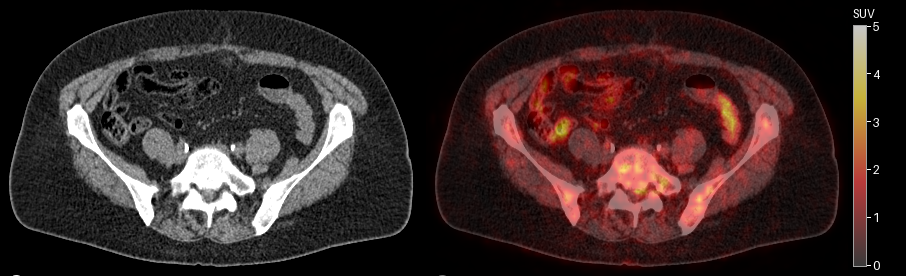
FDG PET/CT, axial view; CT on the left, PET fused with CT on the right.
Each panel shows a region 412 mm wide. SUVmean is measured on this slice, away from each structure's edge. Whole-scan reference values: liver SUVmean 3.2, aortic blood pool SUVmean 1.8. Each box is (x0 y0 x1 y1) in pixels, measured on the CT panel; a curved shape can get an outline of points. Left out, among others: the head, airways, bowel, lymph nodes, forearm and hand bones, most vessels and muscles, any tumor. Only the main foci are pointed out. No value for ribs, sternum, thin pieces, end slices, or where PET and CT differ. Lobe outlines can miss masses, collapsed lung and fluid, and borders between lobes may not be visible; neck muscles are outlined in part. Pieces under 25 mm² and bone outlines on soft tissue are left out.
Pelvis.
[{"structure": "left iliac artery", "location": "(231 144 244 155)"}, {"structure": "right iliac artery", "location": "(177 139 187 150)"}, {"structure": "left iliac vein", "location": "(216 144 230 155)"}, {"structure": "right iliac vein", "location": "(176 148 186 163)"}, {"structure": "left deep back muscles", "location": "(213 213 249 241)", "uptake": "SUVmean about 0.8"}, {"structure": "right deep back muscles", "location": "(157 202 202 240)", "uptake": "SUVmean about 0.9"}, {"structure": "left gluteus medius", "location": "(282 139 352 214)", "uptake": "SUVmean about 0.9"}, {"structure": "right gluteus medius", "location": "(71 144 133 207)", "uptake": "SUVmean about 0.9"}, {"structure": "left psoas", "location": "(243 131 278 167)", "uptake": "SUVmean about 1.2"}, {"structure": "left iliacus", "location": "outline 325,125 326,138 315,157 301,169 276,180 277,171 288,159 303,156 310,150", "uptake": "SUVmean about 1.1"}, {"structure": "right psoas", "location": "(143 130 176 164)", "uptake": "SUVmean about 0.8"}, {"structure": "right iliacus", "location": "outline 102,147 141,167 146,173 146,180 140,180 120,169 103,152", "uptake": "SUVmean about 1.1"}, {"structure": "left ilium", "location": "outline 336,102 346,105 350,111 352,132 349,137 340,141 290,188 275,220 262,234 256,235 254,216 268,188 303,171 319,155 327,138 330,111", "uptake": "SUVmean about 1.7"}, {"structure": "right ilium", "location": "outline 74,104 81,105 87,114 93,138 107,158 130,178 155,187 150,196 153,217 149,224 140,217 133,194 125,182 98,153 68,130 66,111", "uptake": "SUVmean about 1.6"}, {"structure": "vertebra", "location": "(171 150 253 193) and (185 193 213 226) and (217 201 230 209)", "uptake": "SUVmean about 2.0"}]